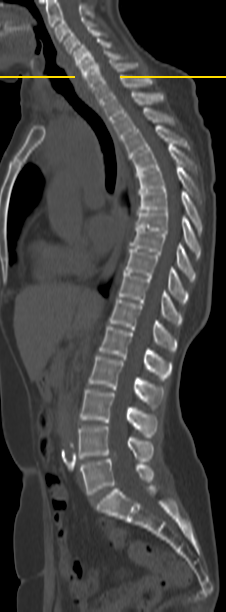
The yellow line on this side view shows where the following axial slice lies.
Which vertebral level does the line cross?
The line runs through the body of C7.
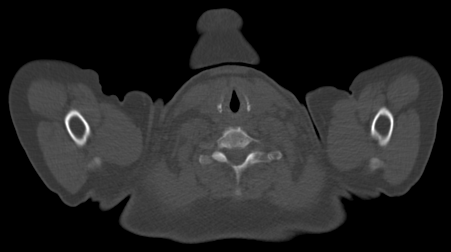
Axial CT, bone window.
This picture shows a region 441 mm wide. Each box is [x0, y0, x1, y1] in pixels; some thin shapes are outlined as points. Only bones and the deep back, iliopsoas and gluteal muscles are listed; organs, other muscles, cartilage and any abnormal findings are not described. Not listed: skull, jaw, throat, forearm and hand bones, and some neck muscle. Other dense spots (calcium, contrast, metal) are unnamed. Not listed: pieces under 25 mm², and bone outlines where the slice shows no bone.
Structures:
- C7: [218, 128, 257, 148] and [213, 152, 226, 160]
- Part of T1: outline 253,151 269,154 271,160 269,162 262,162 261,160 247,165 238,175 238,179 233,166 241,165 247,155 and [199, 155, 211, 164]
- Left rib 1: [271, 151, 281, 157]
- Left humerus: [370, 107, 392, 148]
- Right humerus: [65, 109, 90, 148]
- Left scapula: [370, 158, 384, 170]
- Right scapula: [87, 158, 100, 168]
- Left paraspinal muscles (part): [244, 166, 269, 193]
- Right paraspinal muscles (part): [202, 165, 231, 191]